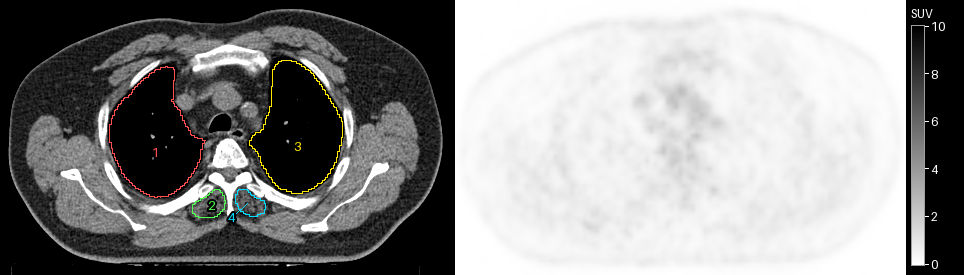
[18F]FDG PET/CT, axial view; CT on the left, PET in inverted gray scale on the right.
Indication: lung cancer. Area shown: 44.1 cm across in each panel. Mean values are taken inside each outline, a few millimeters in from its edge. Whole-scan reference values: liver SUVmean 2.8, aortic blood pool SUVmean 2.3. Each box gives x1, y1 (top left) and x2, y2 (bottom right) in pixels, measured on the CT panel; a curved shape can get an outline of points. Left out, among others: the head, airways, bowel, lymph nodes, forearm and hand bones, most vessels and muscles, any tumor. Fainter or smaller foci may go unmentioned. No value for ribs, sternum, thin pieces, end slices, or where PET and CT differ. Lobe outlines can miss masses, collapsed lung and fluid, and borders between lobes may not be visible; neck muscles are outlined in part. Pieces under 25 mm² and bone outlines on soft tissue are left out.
Thoracic level.
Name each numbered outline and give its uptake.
1: upper lobe of the right lung, mean SUV 0.5, well below the liver
2: right paraspinal muscles, mean SUV 0.6
3: upper lobe of the left lung, mean SUV 0.5, well below the liver
4: left paraspinal muscles, mean SUV 0.5
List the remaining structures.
Aorta: x1=225 y1=90 x2=231 y2=100
Left scapula: outline 377,163 387,164 388,167 375,175 358,197 339,206 327,219 326,229 302,228 304,224 320,222 338,205 359,192 372,167
Right scapula: outline 70,169 79,172 84,185 97,200 112,210 122,211 133,222 144,227 134,229 124,216 104,208 93,200 77,180 62,176 62,172
Sternum: x1=198 y1=44 x2=257 y2=69
Vertebrae (parts of two levels): x1=212 y1=138 x2=247 y2=166 and x1=237 y1=172 x2=248 y2=177 and outline 212,174 222,178 226,183 233,183 237,178 250,177 250,180 238,185 231,194 233,209 231,216 228,214 228,197 225,190 209,179 and x1=200 y1=184 x2=211 y2=196 and x1=248 y1=184 x2=262 y2=196; mean SUV 1.6
Right ribs: x1=131 y1=61 x2=157 y2=86 and x1=98 y1=106 x2=107 y2=148 and x1=106 y1=164 x2=130 y2=197 and outline 199,182 202,182 196,191 196,199 177,206 168,213 151,209 151,207 164,206 177,200
Left ribs: x1=303 y1=60 x2=330 y2=88 and x1=345 y1=110 x2=351 y2=146 and x1=329 y1=158 x2=347 y2=188 and outline 255,177 276,190 278,194 297,200 313,200 299,208 285,205 268,198